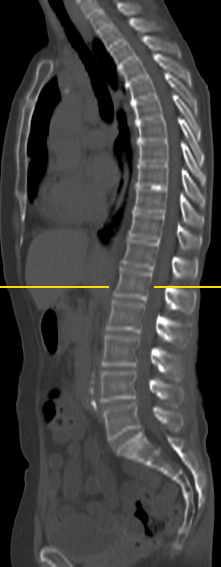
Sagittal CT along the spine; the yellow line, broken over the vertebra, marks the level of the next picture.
The line runs through the body of L1.
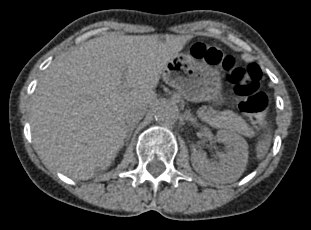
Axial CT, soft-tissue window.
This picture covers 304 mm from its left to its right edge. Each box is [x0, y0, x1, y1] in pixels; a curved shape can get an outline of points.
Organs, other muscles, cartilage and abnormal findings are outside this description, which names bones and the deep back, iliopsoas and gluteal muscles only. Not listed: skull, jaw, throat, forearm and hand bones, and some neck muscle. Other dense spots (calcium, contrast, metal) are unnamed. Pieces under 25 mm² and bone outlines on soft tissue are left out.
L1 vertebra at [119, 125, 190, 186]. Left 8th rib at [267, 69, 277, 81]. The left 9th rib is at [276, 96, 283, 108]. Left 10th rib: [274, 136, 280, 154]. Left 11th rib at [239, 172, 255, 184]. Right 8th rib: [40, 56, 50, 69]. Right 9th rib at [28, 79, 35, 92]. The right 10th rib is at [24, 122, 29, 140]. Right 11th rib at [57, 173, 73, 183]. Left deep back muscles at [159, 181, 224, 211]. The right deep back muscles are at [80, 181, 150, 209]. The left psoas is at [179, 144, 187, 166]. Right psoas at [124, 149, 132, 163].